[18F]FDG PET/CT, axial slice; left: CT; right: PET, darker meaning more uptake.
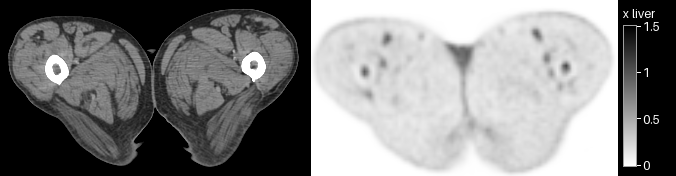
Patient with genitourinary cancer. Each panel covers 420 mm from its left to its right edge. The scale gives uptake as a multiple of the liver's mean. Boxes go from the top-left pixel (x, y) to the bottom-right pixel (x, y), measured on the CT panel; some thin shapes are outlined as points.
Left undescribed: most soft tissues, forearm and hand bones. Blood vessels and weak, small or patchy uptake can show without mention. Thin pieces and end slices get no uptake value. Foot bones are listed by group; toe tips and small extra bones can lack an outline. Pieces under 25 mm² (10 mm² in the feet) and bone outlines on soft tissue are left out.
The slice passes through the thighs.
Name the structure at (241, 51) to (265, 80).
Left femur, mean uptake 0.2 times the liver's away from the focus.
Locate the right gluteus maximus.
At (85, 131) to (107, 147).
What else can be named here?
Right femur: (45, 54) to (68, 84); mean uptake 0.3 times the liver's
A focus of increased uptake lies in the left femur, at (252, 64) to (256, 69); peak uptake 1.1 times the liver's mean. A blood vessel, other physiologic uptake, inflammation or a lesion can look like this.